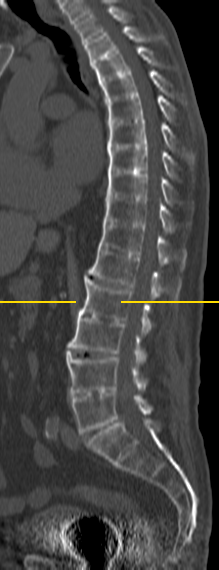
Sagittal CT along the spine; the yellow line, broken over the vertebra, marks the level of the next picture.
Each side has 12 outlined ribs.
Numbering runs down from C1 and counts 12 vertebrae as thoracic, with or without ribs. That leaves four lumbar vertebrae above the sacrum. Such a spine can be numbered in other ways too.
The line runs through the body of L1.
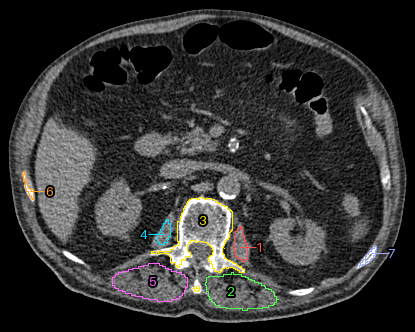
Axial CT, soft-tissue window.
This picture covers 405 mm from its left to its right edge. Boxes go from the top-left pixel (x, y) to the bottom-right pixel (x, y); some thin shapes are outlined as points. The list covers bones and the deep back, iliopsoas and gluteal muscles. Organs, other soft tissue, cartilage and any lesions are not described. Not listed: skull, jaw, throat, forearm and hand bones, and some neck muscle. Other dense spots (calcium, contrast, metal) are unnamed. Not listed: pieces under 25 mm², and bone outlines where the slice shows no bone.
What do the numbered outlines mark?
1: left psoas muscle
2: left paraspinal muscles
3: L1
4: right psoas muscle
5: right paraspinal muscles
6: right rib 10
7: left rib 10
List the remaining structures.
Part of T12: (203, 261) to (212, 271) and (180, 262) to (187, 267)
Left rib 9: (383, 174) to (388, 185)
Left rib 11: (291, 288) to (313, 295)
Right rib 11: (63, 251) to (82, 262)